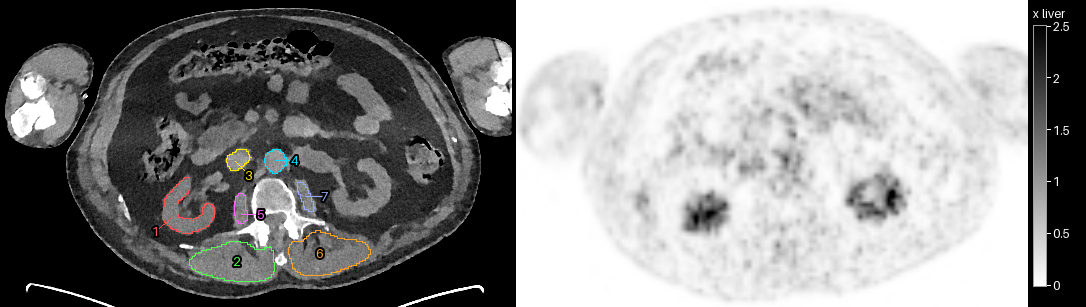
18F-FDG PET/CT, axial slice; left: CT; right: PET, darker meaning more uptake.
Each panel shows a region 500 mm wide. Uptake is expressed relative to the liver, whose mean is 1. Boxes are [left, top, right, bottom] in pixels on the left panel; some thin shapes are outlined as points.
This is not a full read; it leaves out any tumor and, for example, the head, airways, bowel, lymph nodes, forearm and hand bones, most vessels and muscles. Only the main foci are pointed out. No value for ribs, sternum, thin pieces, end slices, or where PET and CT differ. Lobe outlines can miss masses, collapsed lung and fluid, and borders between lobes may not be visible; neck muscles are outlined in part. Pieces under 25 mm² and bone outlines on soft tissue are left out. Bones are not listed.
The slice passes through the abdomen.
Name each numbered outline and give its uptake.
1: right kidney
2: right paraspinal muscles, about 0.3 x liver
3: IVC, about 0.7 x liver
4: aorta, about 1.0 x liver
5: right psoas muscle, about 0.3 x liver
6: left paraspinal muscles, about 0.2 x liver
7: left psoas muscle
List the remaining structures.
Left kidney: [333, 158, 390, 216]
Pancreas: [213, 120, 255, 145]; about 0.4 x liver
Increased uptake in or close to the left kidney lies at [371, 190, 380, 206]; peak above the display maximum of 2.5 x liver. On PET there is increased uptake at [177, 213, 182, 224] and [187, 210, 200, 220], in or next to the right kidney (brightest of these: peak above the display maximum of 2.5 x liver).